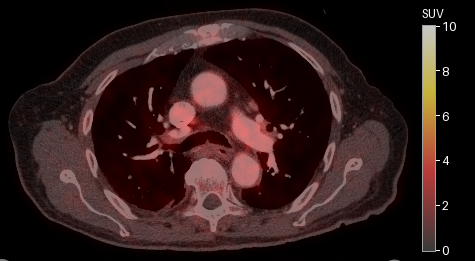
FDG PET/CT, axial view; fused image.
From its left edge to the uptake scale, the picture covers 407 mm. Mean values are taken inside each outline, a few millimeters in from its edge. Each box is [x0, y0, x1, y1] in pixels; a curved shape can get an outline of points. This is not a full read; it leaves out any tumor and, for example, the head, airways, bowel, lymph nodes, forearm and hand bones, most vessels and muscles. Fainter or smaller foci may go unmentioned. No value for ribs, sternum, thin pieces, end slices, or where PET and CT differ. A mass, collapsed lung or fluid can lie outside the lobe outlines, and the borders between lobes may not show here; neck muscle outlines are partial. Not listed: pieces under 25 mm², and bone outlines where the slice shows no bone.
Chest.
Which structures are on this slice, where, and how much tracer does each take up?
[{"structure": "left lower lobe", "location": "[242, 150, 318, 209]", "uptake": "SUVmean 0.7"}, {"structure": "right lower lobe", "location": "[165, 157, 190, 202]"}, {"structure": "left upper lobe", "location": "[203, 39, 330, 159]", "uptake": "SUVmean 0.6"}, {"structure": "right upper lobe", "location": "[92, 51, 192, 210]", "uptake": "SUVmean 0.8"}, {"structure": "aorta", "location": "[191, 73, 225, 106] and [231, 153, 259, 186]", "uptake": "SUVmean 2.1"}, {"structure": "pulmonary artery", "location": "[231, 108, 270, 149]", "uptake": "SUVmean 2.4"}, {"structure": "left deep back muscles", "location": "[220, 216, 248, 232]", "uptake": "SUVmean 0.9"}, {"structure": "right deep back muscles", "location": "[174, 217, 207, 233]", "uptake": "SUVmean 1.1"}, {"structure": "left scapula", "location": "outline 353,158 361,160 359,168 350,170 346,174 344,184 331,199 314,207 306,214 304,224 295,225 294,222 304,212 326,200 342,183 345,166"}, {"structure": "right scapula", "location": "outline 66,169 74,174 87,203 96,211 120,223 128,234 122,235 119,226 112,219 91,210 82,200 77,187 60,178 61,172"}, {"structure": "sternum", "location": "[191, 24, 227, 47]"}, {"structure": "vertebrae (parts of two levels)", "location": "[205, 159, 221, 169] and [183, 159, 245, 221] and [209, 222, 216, 230]", "uptake": "SUVmean 1.5"}, {"structure": "right ribs", "location": "[97, 71, 116, 93] and [83, 110, 91, 133] and [86, 150, 96, 176] and [105, 190, 136, 218]"}, {"structure": "left ribs", "location": "[290, 43, 322, 72] and [330, 93, 339, 121] and [325, 143, 335, 170] and [288, 183, 316, 212] and [229, 190, 241, 205]"}]